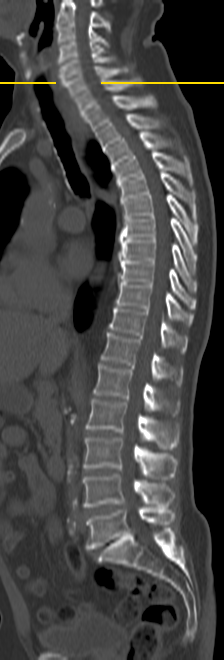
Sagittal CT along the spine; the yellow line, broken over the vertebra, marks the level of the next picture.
The slice is at C6.
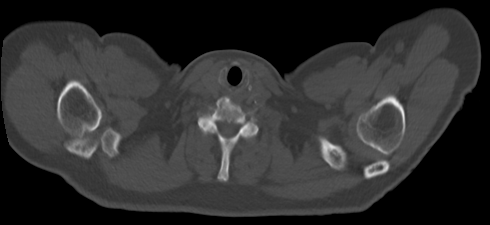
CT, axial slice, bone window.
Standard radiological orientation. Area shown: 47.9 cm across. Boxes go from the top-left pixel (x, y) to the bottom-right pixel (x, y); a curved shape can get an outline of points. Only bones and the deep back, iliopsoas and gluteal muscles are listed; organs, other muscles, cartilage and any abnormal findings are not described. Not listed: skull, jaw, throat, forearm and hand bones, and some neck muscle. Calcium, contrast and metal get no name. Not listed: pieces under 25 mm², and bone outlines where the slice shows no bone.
Structures:
C6: (198, 98) to (253, 133) and (243, 134) to (253, 136)
Part of C7: outline (249, 121) (256, 124) (256, 133) (243, 133) (237, 137) (228, 154) (228, 177) (225, 180) (218, 179) (223, 151) (214, 124) (221, 137) (233, 138)
Left clavicle: (319, 137) to (346, 168)
Right clavicle: (101, 129) to (121, 155)
Left humerus: (356, 94) to (405, 155)
Right humerus: (57, 79) to (101, 137)
Left scapula: (365, 155) to (389, 178)
Right scapula: (66, 132) to (103, 158)
Left paraspinal muscles (part): (234, 144) to (265, 179)
Right paraspinal muscles (part): (188, 138) to (214, 173)